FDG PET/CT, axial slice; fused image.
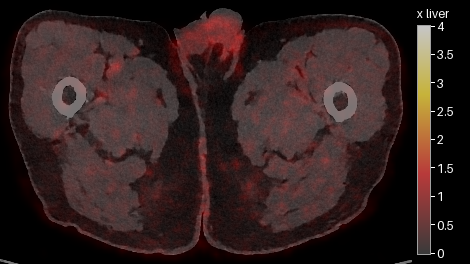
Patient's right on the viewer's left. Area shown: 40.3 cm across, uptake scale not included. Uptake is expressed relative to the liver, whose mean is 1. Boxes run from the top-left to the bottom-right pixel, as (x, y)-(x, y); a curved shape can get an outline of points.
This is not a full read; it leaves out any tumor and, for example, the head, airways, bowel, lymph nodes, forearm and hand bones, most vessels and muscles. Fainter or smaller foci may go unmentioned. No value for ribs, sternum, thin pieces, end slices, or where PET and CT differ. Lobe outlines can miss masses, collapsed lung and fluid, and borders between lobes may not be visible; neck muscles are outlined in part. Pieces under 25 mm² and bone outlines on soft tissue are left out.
Upper thighs.
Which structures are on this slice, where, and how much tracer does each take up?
Anatomy and uptake:
Left gluteus maximus: (271, 138)-(344, 223); mean uptake 0.3 times the liver's
Right gluteus maximus: (64, 140)-(133, 225); mean uptake 0.3 times the liver's
Left femur: (323, 80)-(357, 122); mean uptake 0.2 times the liver's
Right femur: (51, 76)-(85, 118); mean uptake 0.2 times the liver's